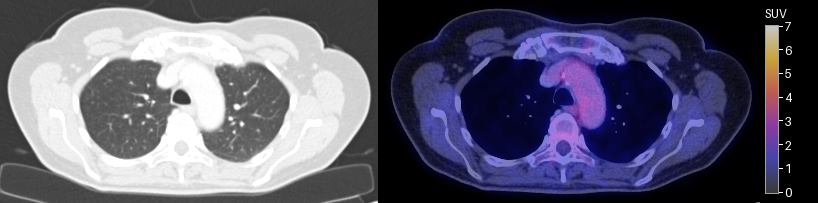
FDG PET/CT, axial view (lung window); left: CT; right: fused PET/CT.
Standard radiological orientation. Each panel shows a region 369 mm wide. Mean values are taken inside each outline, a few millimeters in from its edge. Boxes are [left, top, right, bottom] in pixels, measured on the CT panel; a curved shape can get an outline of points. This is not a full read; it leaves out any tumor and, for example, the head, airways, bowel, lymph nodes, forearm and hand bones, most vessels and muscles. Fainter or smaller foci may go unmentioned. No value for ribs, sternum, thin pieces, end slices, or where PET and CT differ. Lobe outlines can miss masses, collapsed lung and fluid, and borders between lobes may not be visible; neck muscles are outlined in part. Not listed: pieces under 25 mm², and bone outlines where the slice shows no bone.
Chest.
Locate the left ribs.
At [227, 44, 241, 63] and [265, 63, 280, 77] and [290, 95, 295, 109] and [279, 123, 287, 137] and [196, 136, 205, 151] and [245, 151, 271, 166].
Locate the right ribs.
At [131, 38, 150, 59] and [91, 58, 106, 74] and [73, 97, 78, 111] and [81, 129, 90, 146] and outline 164,137 166,142 163,148 147,162 111,165 102,157 135,160 153,153.
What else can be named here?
Left lower lobe: [215, 154, 241, 162]
Left upper lobe: [201, 63, 289, 160]; SUVmean 0.7
Sternum: [160, 33, 221, 54]
Left deep back muscles: [185, 164, 214, 179]; SUVmean 1.2
Left scapula: outline 316,119 319,119 321,123 305,130 296,150 273,167 267,180 255,184 281,157 296,146 305,123 308,120
Right scapula: outline 50,109 56,109 62,112 67,140 82,156 87,166 95,173 97,177 93,177 87,172 81,157 68,145 63,136 62,122 58,117 52,116 50,114
Aorta: [184, 64, 223, 126]; SUVmean 2.3
Right deep back muscles: [148, 163, 177, 179]; SUVmean 1.3
Vertebrae (parts of two levels): [170, 114, 194, 126] and outline 168,124 176,132 189,132 191,127 195,127 194,146 210,158 212,165 198,160 181,163 172,159 148,165 151,158 168,146 and [179, 167, 183, 182]; SUVmean 1.8
Right upper lobe: [79, 58, 175, 159]; SUVmean 0.6